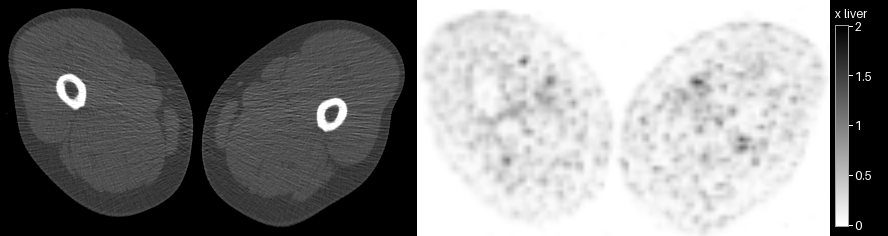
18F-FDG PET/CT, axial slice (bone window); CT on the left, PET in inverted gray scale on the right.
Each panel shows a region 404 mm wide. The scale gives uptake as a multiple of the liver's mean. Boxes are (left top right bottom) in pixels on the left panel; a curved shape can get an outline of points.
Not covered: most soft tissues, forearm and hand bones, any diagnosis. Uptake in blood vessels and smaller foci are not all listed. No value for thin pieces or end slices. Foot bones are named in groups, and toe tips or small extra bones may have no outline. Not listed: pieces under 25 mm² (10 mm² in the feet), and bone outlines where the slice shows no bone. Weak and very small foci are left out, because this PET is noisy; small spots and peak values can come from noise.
Thighs.
| Structure | Location | Uptake |
|---|---|---|
| left femur | (315 96 347 132) | mean uptake 0.1 times the liver's |
| right femur | (55 72 87 110) | mean uptake 0.1 times the liver's |
There is a focus of increased uptake in the left thigh (peak uptake 1.4 times the liver's mean), at (274 78 286 86). Blood vessels and other physiologic uptake can look like this, as can disease.